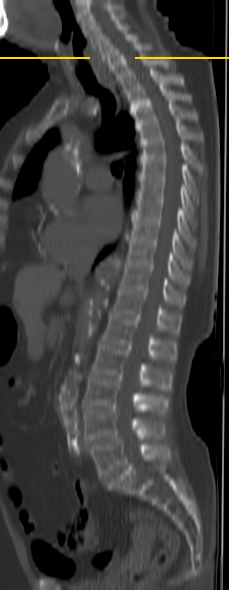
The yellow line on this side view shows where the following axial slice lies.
The line runs through the body of C6.
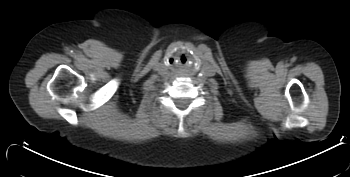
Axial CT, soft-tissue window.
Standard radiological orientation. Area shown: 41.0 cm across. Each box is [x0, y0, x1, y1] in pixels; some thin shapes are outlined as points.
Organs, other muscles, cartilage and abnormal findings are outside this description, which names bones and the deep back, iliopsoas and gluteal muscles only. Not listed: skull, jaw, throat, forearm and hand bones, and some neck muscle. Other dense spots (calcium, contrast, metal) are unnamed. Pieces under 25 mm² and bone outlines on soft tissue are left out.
| Structure | Location |
|---|---|
| part of C5 | [177, 78, 189, 81] |
| C6 vertebra | [163, 81, 207, 96] |
| part of C7 | outline 160,97 169,99 181,111 186,110 197,99 202,98 204,102 192,107 182,117 182,130 180,131 180,117 169,106 163,104 159,100 |
| right clavicle | [81, 81, 115, 107] |
| left humerus | [286, 78, 308, 113] |
| right humerus | [47, 64, 84, 103] |
| left scapula | [288, 113, 306, 125] |
| right scapula | [58, 108, 76, 123] |
| left deep back muscles (part) | [187, 109, 207, 129] |
| right deep back muscles (part) | [151, 110, 175, 130] |